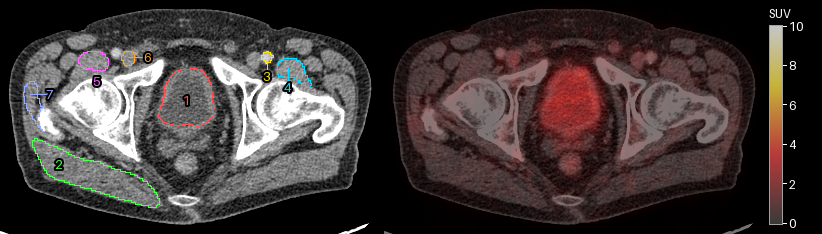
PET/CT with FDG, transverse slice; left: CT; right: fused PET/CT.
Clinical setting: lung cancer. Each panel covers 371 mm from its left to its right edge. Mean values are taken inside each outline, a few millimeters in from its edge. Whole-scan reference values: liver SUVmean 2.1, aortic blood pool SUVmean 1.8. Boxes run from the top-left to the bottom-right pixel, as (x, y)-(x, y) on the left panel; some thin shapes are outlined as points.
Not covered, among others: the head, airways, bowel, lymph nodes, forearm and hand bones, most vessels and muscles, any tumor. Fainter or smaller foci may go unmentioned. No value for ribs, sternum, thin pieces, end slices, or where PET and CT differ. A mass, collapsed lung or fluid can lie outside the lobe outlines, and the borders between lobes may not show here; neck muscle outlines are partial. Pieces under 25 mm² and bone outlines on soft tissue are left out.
The slice passes through the pelvis.
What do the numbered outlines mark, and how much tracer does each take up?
1: urinary bladder, peak SUV 4.1 in this picture
2: right gluteus maximus, SUVmean 0.6
3: left femoral artery
4: left iliopsoas, SUVmean 0.8
5: right iliopsoas, SUVmean 0.7
6: right external iliac or femoral vein
7: right gluteus medius, SUVmean 0.7
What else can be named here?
Right external iliac or femoral artery: (111, 48)-(120, 57)
Left femoral vein: (246, 52)-(260, 68)
Left gluteus maximus: (214, 145)-(342, 200); SUVmean 0.5
Left acetabulum, superior pubic ramus and ischium: outline (212, 57) (219, 58) (246, 77) (260, 81) (260, 87) (251, 97) (251, 110) (276, 128) (274, 139) (240, 159) (235, 159) (235, 155) (243, 133) (243, 92) (236, 85) (218, 79) (209, 62); SUVmean 0.8
Right acetabulum, superior pubic ramus and ischium: outline (158, 60) (165, 63) (160, 76) (153, 83) (143, 85) (134, 95) (133, 139) (137, 155) (134, 159) (95, 136) (94, 129) (119, 117) (126, 108) (126, 98) (114, 78) (140, 71); SUVmean 0.8
Coccyx or lowest sacrum: (172, 195)-(197, 205)
Left femur: (257, 81)-(344, 142); SUVmean 0.4
Right femur: (55, 78)-(120, 128) and (37, 107)-(60, 137); SUVmean 0.4